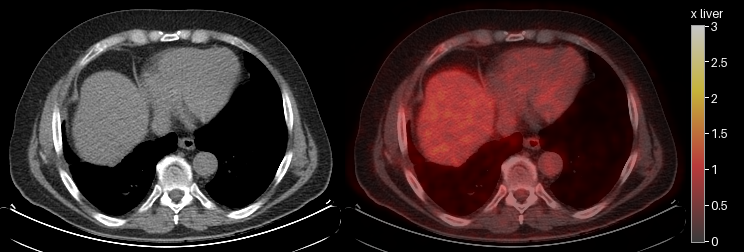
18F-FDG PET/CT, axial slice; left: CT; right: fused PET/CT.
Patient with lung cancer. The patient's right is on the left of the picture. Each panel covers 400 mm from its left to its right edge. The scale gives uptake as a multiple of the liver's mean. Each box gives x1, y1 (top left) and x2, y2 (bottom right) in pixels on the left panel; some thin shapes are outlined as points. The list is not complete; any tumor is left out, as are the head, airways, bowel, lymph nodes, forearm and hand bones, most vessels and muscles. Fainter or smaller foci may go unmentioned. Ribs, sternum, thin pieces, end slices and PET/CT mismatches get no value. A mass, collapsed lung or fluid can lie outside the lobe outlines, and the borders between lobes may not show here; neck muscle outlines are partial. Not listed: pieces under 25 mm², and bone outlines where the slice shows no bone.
Level of the lung bases and upper abdomen.
[{"structure": "liver", "location": "x1=73 y1=71 x2=148 y2=163", "uptake": "mean uptake on this slice 1.0 times the whole liver's mean"}, {"structure": "lower lobe of the left lung", "location": "x1=195 y1=76 x2=285 y2=207", "uptake": "about 0.2 x liver"}, {"structure": "lower lobe of the right lung", "location": "x1=63 y1=133 x2=176 y2=214", "uptake": "about 0.4 x liver"}, {"structure": "upper lobe of the left lung", "location": "x1=245 y1=53 x2=270 y2=82"}, {"structure": "heart muscle", "location": "outline 217,49 225,49 235,55 240,66 239,79 227,104 211,119 199,121 192,115 212,108 226,91 234,71 232,60 221,54 206,64 183,110 178,104 177,96 194,66", "uptake": "about 0.6 x liver"}, {"structure": "right atrium", "location": "x1=142 y1=79 x2=173 y2=118", "uptake": "about 0.7 x liver"}, {"structure": "left ventricle", "location": "x1=184 y1=55 x2=233 y2=115", "uptake": "about 0.7 x liver"}, {"structure": "right ventricle", "location": "x1=146 y1=47 x2=212 y2=100", "uptake": "about 0.6 x liver"}, {"structure": "aorta", "location": "x1=192 y1=151 x2=217 y2=176", "uptake": "about 0.7 x liver"}, {"structure": "IVC", "location": "x1=152 y1=118 x2=170 y2=135"}, {"structure": "left paraspinal muscles", "location": "x1=181 y1=207 x2=219 y2=227", "uptake": "about 0.3 x liver"}, {"structure": "right paraspinal muscles", "location": "x1=138 y1=207 x2=171 y2=228", "uptake": "about 0.4 x liver"}, {"structure": "sternum", "location": "x1=160 y1=33 x2=179 y2=41"}, {"structure": "vertebrae (parts of three levels)", "location": "x1=165 y1=185 x2=185 y2=189 and x1=182 y1=188 x2=191 y2=200 and x1=161 y1=190 x2=170 y2=200 and x1=162 y1=201 x2=188 y2=212 and x1=174 y1=215 x2=177 y2=223"}, {"structure": "right ribs", "location": "x1=81 y1=47 x2=98 y2=64 and x1=53 y1=113 x2=61 y2=153 and x1=62 y1=174 x2=78 y2=200 and x1=141 y1=185 x2=161 y2=209 and x1=96 y1=215 x2=124 y2=225"}, {"structure": "left ribs", "location": "x1=283 y1=96 x2=292 y2=129 and x1=275 y1=155 x2=290 y2=184 and x1=191 y1=184 x2=211 y2=207 and x1=227 y1=205 x2=256 y2=218"}]